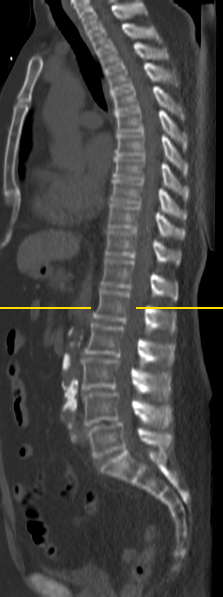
The yellow line on this side view shows where the following axial slice lies.
The slice is at L1.
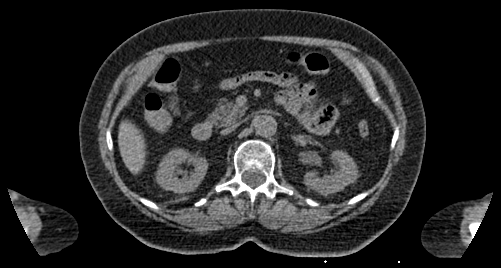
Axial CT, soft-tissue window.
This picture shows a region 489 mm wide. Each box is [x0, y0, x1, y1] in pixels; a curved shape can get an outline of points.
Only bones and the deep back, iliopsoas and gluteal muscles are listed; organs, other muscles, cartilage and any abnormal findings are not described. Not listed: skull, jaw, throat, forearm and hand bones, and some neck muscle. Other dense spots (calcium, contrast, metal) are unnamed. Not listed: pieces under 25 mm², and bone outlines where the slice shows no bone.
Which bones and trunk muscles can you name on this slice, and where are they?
The L1 vertebra is at outline 247,140 262,140 269,145 274,154 272,176 275,183 291,193 278,190 274,196 269,196 258,190 252,201 252,194 246,189 235,195 229,189 216,190 218,185 235,178 235,153. Left 10th rib: [392, 127, 397, 146]. Left 11th rib at [349, 193, 366, 203]. Left 12th rib at [307, 199, 318, 204]. Right 10th rib: [107, 131, 111, 147]. The right 11th rib is at [139, 199, 155, 207]. Right 12th rib at [195, 199, 205, 206]. Left deep back muscles: [258, 197, 320, 230]. Right deep back muscles at [181, 197, 246, 229].